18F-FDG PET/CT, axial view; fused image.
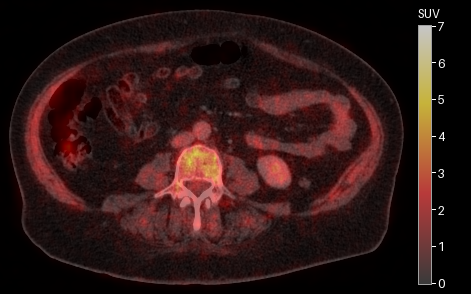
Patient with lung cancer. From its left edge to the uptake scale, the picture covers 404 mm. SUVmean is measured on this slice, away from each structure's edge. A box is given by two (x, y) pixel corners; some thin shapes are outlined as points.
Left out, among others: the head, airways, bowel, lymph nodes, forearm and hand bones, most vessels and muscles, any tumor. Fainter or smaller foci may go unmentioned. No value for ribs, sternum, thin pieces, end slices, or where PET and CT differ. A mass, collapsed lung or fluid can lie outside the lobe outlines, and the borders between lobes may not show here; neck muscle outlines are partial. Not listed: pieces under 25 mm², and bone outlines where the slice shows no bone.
Abdominal level.
| Structure | Location | Uptake |
|---|---|---|
| left kidney | (256, 156)-(291, 187) | SUVmean 2.2 |
| aorta | (193, 120)-(211, 139) | SUVmean 1.8 |
| inferior vena cava | (172, 131)-(194, 147) | SUVmean 1.8 |
| left deep back muscles | (202, 207)-(263, 246) | SUVmean 0.9 |
| right deep back muscles | (124, 200)-(191, 246) | SUVmean 0.9 |
| left psoas | (229, 157)-(257, 193) | SUVmean 1.2 |
| right psoas | (138, 154)-(169, 187) | SUVmean 1.2 |
| vertebrae (parts of two levels) | outline (197, 144) (215, 150) (221, 163) (222, 185) (235, 197) (222, 194) (216, 203) (209, 195) (202, 198) (199, 202) (199, 228) (194, 229) (196, 210) (189, 195) (175, 198) (170, 194) (154, 195) (173, 182) (180, 153) and (180, 198)-(189, 206) and (207, 199)-(210, 208) | SUVmean 3.4 |